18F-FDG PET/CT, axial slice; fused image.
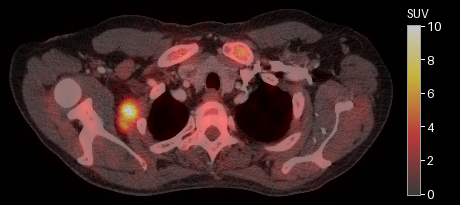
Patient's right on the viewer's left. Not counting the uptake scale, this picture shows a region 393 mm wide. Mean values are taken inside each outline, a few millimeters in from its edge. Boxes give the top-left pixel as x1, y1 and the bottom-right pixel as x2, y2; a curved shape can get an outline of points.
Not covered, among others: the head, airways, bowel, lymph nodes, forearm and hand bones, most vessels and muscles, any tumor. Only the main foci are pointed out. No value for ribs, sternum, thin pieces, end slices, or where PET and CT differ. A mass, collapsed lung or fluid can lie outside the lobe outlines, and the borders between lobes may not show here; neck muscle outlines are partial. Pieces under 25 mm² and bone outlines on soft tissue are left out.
Level of the thoracic inlet.
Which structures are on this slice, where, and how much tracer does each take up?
Structures:
- Left upper lobe: x1=237 y1=82 x2=291 y2=140; SUVmean 0.5
- Right upper lobe: x1=147 y1=93 x2=186 y2=138; SUVmean 0.6
- Left thyroid lobe: x1=212 y1=57 x2=235 y2=93; SUVmean 1.3
- Right thyroid lobe: x1=190 y1=57 x2=211 y2=90; SUVmean 1.2
- Left deep back muscles: x1=218 y1=147 x2=249 y2=172; SUVmean 1.1
- Right deep back muscles: x1=175 y1=147 x2=208 y2=171; SUVmean 1.0
- Left clavicle: x1=223 y1=42 x2=253 y2=64
- Right clavicle: x1=158 y1=44 x2=197 y2=66
- Right humerus: x1=54 y1=78 x2=83 y2=110; SUVmean 0.9
- Left scapula: outline 346,101 350,101 352,106 339,114 336,130 322,150 323,158 330,163 321,167 313,162 300,162 285,171 284,165 288,160 312,154 319,148 325,134 330,133 335,125 336,104
- Right scapula: outline 84,96 90,99 104,129 127,146 97,137 92,145 92,164 89,165 78,160 83,153 79,138 83,126 66,113; SUVmean 2.2
- Vertebrae (parts of two levels): x1=198 y1=102 x2=220 y2=111 and x1=180 y1=112 x2=237 y2=160
- Right ribs: x1=150 y1=84 x2=163 y2=98 and outline 191,117 193,128 186,132 176,145 162,152 150,149 158,142 168,141 176,136 185,128 and x1=138 y1=119 x2=145 y2=132
- Left ribs: x1=261 y1=75 x2=277 y2=84 and x1=293 y1=93 x2=303 y2=117 and x1=229 y1=118 x2=233 y2=127 and x1=267 y1=133 x2=299 y2=151
There is a focus of increased uptake in the lower neck or upper chest, right of the midline, next to a right rib (peak above SUV 10, the top of the scale), at x1=117 y1=97 x2=141 y2=133. A focus of increased uptake lies in the left clavicle, at x1=234 y1=46 x2=247 y2=57; peak SUV 5.0 in this picture. Focal uptake in the right clavicle, at x1=178 y1=51 x2=187 y2=56: peak SUV 4.3 in this picture. A focus of increased uptake lies in the lower neck or upper chest, near the midline, next to the spine, at x1=201 y1=105 x2=224 y2=115; peak SUV 3.7 in this picture. There is a focus of increased uptake in the lower neck or upper chest, near the midline, next to the spine (peak SUV 3.1 in this picture), at x1=206 y1=126 x2=214 y2=130. Focal uptake in the lower neck or upper chest, near the midline, next to the spine, at x1=202 y1=100 x2=216 y2=106: peak SUV 3.0 in this picture. At the edge of a vertebra, degenerative change or muscle can take up FDG; infection, inflammation or a tumor can look the same.